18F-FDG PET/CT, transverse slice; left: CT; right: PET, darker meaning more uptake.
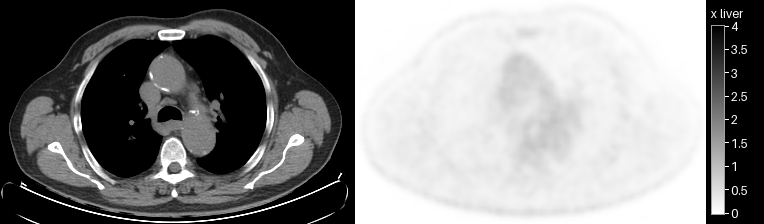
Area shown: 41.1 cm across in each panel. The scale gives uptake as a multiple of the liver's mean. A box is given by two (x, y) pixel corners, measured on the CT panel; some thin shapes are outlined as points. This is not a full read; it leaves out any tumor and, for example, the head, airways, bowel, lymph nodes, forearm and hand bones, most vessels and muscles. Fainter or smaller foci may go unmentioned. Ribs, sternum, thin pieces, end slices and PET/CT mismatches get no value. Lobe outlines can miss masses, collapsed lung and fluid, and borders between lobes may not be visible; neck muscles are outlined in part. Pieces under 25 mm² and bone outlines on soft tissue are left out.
The slice passes through the chest.
Left lower lobe at (197, 153)-(247, 174). Right lower lobe at (132, 159)-(154, 175). Left upper lobe, (173, 35)-(265, 157), mean uptake 0.2 times the liver's. The right upper lobe is at (81, 40)-(168, 176), mean uptake 0.3 times the liver's. Aorta, (182, 119)-(215, 156) and (150, 56)-(185, 91), mean uptake 0.7 times the liver's. Left deep back muscles (178, 179)-(206, 195): mean uptake 0.3 times the liver's. Right deep back muscles, (141, 180)-(169, 197), mean uptake 0.3 times the liver's. Left scapula: outline (296, 134) (303, 138) (302, 142) (290, 146) (278, 166) (260, 176) (251, 188) (246, 187) (262, 172) (273, 168) (282, 159) (289, 139). The right scapula is at outline (53, 142) (59, 143) (71, 165) (78, 172) (89, 176) (103, 187) (100, 188) (89, 178) (73, 171) (60, 153) (49, 149) (48, 146). Sternum at (158, 29)-(184, 39). Vertebrae (parts of two levels) (148, 138)-(193, 183) and (172, 190)-(176, 196): mean uptake 0.7 times the liver's. Right ribs at (76, 69)-(93, 101) and (74, 116)-(81, 133) and outline (86, 148) (100, 170) (114, 182) (103, 178) (94, 170) (83, 151) (83, 149). The left ribs are at (248, 56)-(269, 90) and (266, 107)-(273, 131) and (245, 148)-(263, 171).